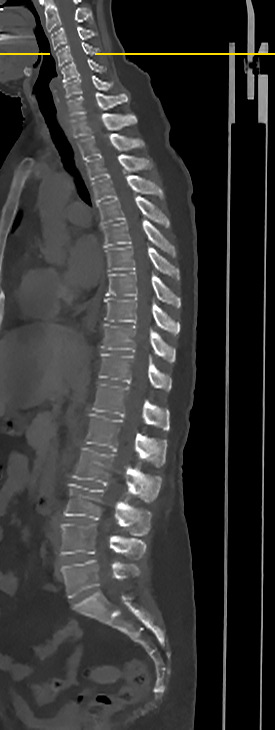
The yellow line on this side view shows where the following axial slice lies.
Level: C4.
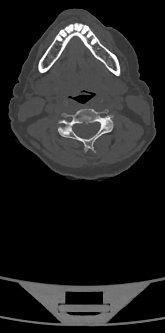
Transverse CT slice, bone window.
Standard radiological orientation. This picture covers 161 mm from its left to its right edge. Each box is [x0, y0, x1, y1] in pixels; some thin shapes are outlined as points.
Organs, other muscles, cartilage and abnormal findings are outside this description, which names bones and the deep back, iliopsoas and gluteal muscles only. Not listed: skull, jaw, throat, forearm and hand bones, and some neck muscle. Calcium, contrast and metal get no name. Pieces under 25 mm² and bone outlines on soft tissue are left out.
On this slice:
- C4: [59, 108, 113, 150]